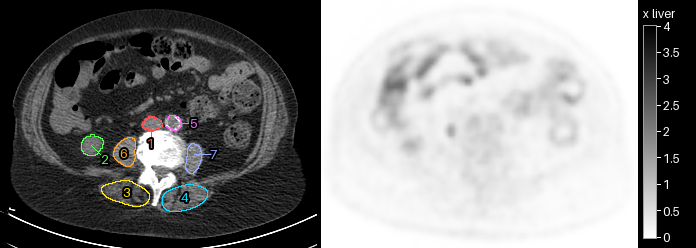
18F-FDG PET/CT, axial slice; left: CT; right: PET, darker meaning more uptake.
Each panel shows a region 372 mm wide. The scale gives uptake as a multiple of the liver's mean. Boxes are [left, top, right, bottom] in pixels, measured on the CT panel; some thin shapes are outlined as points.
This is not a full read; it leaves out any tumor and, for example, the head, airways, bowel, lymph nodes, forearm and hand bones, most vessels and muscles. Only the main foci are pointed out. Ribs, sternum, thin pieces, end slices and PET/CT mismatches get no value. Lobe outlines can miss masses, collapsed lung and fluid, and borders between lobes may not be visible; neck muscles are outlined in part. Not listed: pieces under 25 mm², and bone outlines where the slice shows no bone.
The slice passes through the abdomen.
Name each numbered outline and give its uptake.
1: inferior vena cava
2: right kidney
3: right deep back muscles, mean uptake 0.3 times the liver's
4: left deep back muscles, mean uptake 0.3 times the liver's
5: aorta
6: right psoas, mean uptake 0.4 times the liver's
7: left psoas, mean uptake 0.3 times the liver's
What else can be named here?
Vertebrae (parts of two levels): [137, 133, 180, 183] and [168, 173, 175, 182] and outline 152,174 158,183 164,178 168,178 171,183 160,192 155,205 152,204 153,188 148,183 144,183 146,178
Further areas of uptake in the abdomen or pelvis: [66, 81, 82, 89]; peak uptake 2.3 times the liver's mean.